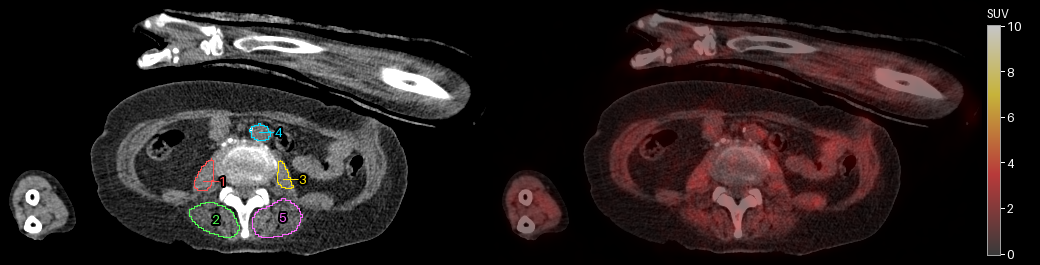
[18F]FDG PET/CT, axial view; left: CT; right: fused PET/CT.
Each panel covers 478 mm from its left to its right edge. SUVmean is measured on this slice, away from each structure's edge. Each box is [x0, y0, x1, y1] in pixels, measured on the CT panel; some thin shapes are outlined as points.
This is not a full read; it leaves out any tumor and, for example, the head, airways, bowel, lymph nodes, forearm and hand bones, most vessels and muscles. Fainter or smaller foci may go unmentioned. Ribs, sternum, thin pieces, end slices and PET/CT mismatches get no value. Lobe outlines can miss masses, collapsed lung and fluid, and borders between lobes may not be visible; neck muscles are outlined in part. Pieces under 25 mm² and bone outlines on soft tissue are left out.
Abdomen.
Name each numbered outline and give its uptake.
1: right psoas, SUVmean 2.3
2: right deep back muscles, SUVmean 1.5
3: left psoas
4: aorta, SUVmean 1.8
5: left deep back muscles, SUVmean 1.4
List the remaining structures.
Vertebrae (parts of two levels): [229, 145, 276, 165] and [220, 186, 231, 201] and [257, 188, 268, 204] and outline 229,194 239,198 243,206 255,195 262,200 262,205 252,208 248,215 247,236 241,236 243,228 237,209 225,202; SUVmean 1.5